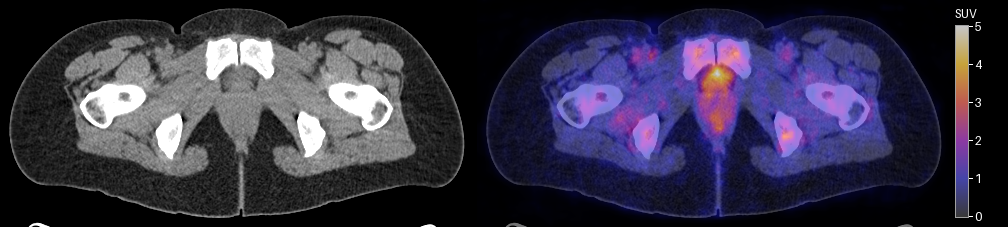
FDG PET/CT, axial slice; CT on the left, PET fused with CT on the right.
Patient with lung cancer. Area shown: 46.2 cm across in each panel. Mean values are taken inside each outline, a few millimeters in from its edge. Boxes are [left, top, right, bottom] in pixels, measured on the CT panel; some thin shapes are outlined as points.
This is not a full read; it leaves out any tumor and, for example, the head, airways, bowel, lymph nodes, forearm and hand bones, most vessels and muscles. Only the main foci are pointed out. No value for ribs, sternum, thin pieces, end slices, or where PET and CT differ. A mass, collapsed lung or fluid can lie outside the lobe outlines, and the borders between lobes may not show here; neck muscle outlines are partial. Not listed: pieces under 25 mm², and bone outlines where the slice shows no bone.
Pelvic level.
| Structure | Location | Uptake |
|---|---|---|
| urinary bladder | [226, 67, 254, 81] | - |
| left femoral vein | [303, 47, 307, 52] | - |
| left gluteus maximus | [277, 124, 407, 174] | SUVmean 0.7 |
| right gluteus maximus | [80, 127, 207, 174] | SUVmean 0.7 |
| left iliopsoas | [326, 50, 356, 77] | SUVmean 0.9 |
| right iliopsoas | [118, 53, 150, 79] | SUVmean 1.0 |
| left pubic bone | [240, 40, 273, 79] | SUVmean 2.2 |
| left ischium | [297, 112, 324, 155] | SUVmean 2.0 |
| right pubic bone | [206, 38, 236, 79] | SUVmean 2.2 |
| right ischium | [157, 113, 182, 157] | SUVmean 1.8 |
| left femur | [325, 82, 392, 130] | SUVmean 1.3 |
| right femur | [80, 84, 146, 127] | SUVmean 1.2 |